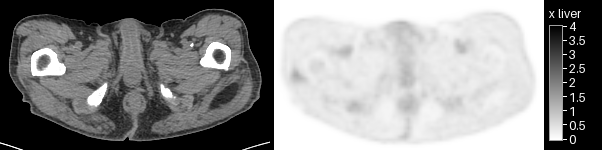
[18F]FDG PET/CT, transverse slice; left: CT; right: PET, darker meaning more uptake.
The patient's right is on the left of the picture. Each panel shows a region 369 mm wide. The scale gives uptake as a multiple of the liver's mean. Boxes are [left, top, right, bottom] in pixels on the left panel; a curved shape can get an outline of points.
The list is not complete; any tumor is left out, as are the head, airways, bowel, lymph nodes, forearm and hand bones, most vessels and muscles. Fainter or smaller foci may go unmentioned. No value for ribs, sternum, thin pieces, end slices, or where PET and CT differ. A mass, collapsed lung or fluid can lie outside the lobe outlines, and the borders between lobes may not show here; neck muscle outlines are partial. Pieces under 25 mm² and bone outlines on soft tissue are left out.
The slice passes through the pelvis.
| Structure | Location | Uptake |
|---|---|---|
| left gluteus maximus | [153, 100, 209, 132] and [214, 79, 231, 94] | mean uptake 0.4 times the liver's |
| right gluteus maximus | outline 31,84 46,89 78,117 97,115 111,122 111,125 107,123 108,127 105,128 102,125 106,122 104,120 89,119 83,122 92,127 100,125 101,130 88,129 46,112 29,94 28,87 | mean uptake 0.4 times the liver's |
| left ischium | [161, 84, 172, 97] | - |
| right ischium | [87, 83, 106, 105] | mean uptake 0.5 times the liver's |
| left femur | [200, 41, 230, 69] | mean uptake 0.3 times the liver's |
| right femur | [31, 48, 65, 75] | mean uptake 0.4 times the liver's |